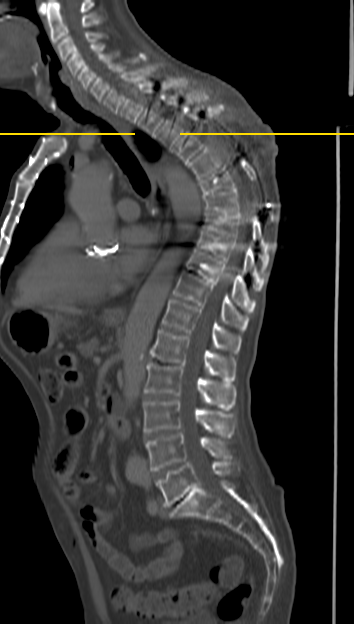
Sagittal CT along the spine; the yellow line, broken over the vertebra, marks the level of the next picture.
The line runs through the body of T3.
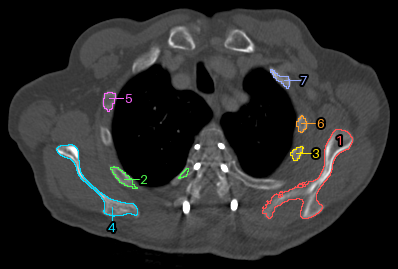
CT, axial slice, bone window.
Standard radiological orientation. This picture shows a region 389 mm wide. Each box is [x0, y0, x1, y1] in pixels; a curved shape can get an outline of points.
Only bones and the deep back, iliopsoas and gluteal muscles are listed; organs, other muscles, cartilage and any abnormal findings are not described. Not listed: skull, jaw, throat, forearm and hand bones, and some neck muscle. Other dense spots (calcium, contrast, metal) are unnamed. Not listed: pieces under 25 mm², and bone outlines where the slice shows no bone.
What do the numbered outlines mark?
1: left scapula
2: right rib
3: left rib
4: right scapula
5: right rib
6: left rib
7: left rib
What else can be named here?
Part of T2: [203, 124, 222, 134]
T3 vertebra: [201, 133, 223, 151]
Part of T4: outline 217,142 221,149 224,143 230,155 225,171 229,168 235,173 235,166 247,175 246,185 240,180 238,188 235,183 229,186 226,193 229,199 217,195 214,181 218,177 209,164 202,172 201,179 205,178 207,182 199,194 186,189 187,176 178,179 186,165 191,167 195,162 193,168 198,169 200,163 197,162 201,160 197,159 198,153 201,156 205,151 217,150 and [232, 190, 241, 199]
Sternum: [190, 25, 200, 34]
Left clavicle: [224, 29, 253, 51]
Right clavicle: [167, 26, 195, 49]
Right ribs: [132, 47, 158, 72] and [101, 127, 111, 145]
Left rib: outline 230,160 240,172 251,179 274,179 283,183 277,188 258,188 246,184 235,177